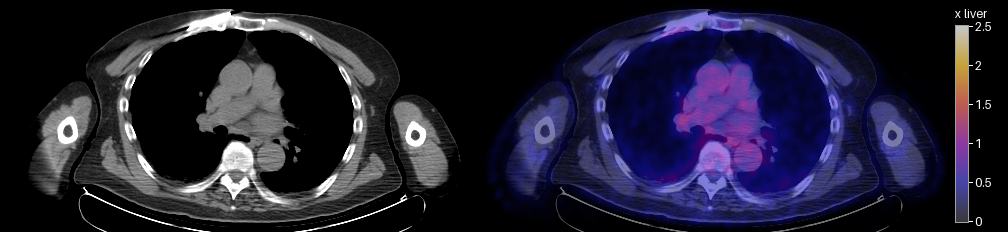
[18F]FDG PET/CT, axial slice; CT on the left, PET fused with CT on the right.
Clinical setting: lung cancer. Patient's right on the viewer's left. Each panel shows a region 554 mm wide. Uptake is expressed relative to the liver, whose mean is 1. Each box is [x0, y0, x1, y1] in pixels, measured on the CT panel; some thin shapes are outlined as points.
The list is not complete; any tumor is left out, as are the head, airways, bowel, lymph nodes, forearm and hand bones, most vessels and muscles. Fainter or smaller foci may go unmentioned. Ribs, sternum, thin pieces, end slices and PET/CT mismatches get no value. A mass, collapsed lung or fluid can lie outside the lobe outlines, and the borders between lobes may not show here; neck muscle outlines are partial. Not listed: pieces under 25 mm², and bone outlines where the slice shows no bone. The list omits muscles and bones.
Chest.
Outlined structures:
Left lower lobe: [261, 139, 333, 191]; mean uptake 0.5 times the liver's
Right lower lobe: [145, 133, 224, 177]; mean uptake 0.4 times the liver's
Left upper lobe: [248, 31, 352, 168]; mean uptake 0.2 times the liver's
Right upper lobe: [131, 30, 244, 153]; mean uptake 0.2 times the liver's
Aorta: [219, 61, 251, 93] and [257, 143, 285, 171]; mean uptake 0.8 times the liver's
Pulmonary artery: outline 260,63 268,64 274,70 274,79 267,93 254,100 235,120 209,124 207,118 211,114 231,101 249,94 254,70; mean uptake 0.8 times the liver's